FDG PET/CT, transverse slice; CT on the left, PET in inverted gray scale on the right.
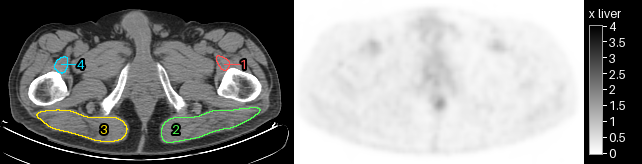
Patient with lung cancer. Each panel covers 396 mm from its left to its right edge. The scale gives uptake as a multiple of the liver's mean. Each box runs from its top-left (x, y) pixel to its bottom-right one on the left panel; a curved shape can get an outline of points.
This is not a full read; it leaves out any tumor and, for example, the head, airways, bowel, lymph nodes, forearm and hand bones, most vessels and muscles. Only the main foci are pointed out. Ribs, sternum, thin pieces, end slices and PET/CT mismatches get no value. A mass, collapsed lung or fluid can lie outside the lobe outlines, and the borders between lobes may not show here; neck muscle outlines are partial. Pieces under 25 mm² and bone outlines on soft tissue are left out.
Pelvis.
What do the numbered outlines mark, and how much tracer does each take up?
1: left iliopsoas
2: left gluteus maximus, mean uptake 0.3 times the liver's
3: right gluteus maximus, mean uptake 0.3 times the liver's
4: right iliopsoas, mean uptake 0.4 times the liver's
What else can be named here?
Left inferior pubic (ischiopubic) ramus and ischium: outline (157, 64) (163, 68) (171, 88) (183, 102) (179, 110) (167, 97) (157, 73); mean uptake 0.3 times the liver's
Right inferior pubic (ischiopubic) ramus and ischium: outline (126, 66) (128, 72) (121, 93) (106, 113) (102, 103) (116, 87) (121, 72)
Left femur: (218, 68) to (261, 102); mean uptake 0.3 times the liver's
Right femur: (28, 71) to (66, 105); mean uptake 0.4 times the liver's